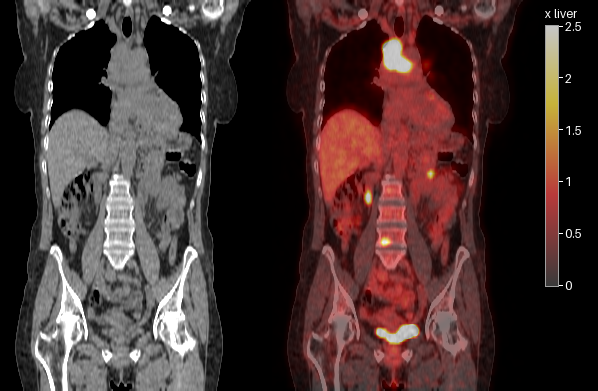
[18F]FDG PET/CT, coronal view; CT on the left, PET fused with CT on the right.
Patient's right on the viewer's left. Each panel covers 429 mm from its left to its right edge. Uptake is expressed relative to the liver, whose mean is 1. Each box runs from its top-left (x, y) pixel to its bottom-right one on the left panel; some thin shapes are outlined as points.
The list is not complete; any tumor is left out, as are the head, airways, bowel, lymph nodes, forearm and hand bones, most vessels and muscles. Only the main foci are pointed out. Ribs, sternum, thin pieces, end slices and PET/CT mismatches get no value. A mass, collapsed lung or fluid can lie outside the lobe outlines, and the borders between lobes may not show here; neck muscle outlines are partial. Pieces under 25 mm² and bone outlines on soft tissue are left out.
The plane lies in the middle of the trunk.
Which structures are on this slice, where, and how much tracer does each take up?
Urinary bladder, (126, 325) to (142, 337) and (103, 328) to (112, 334), peak above 2.5 times the liver's mean, the top of the scale. Liver, (47, 109) to (110, 205) and (115, 141) to (118, 149), here 1.0 times the whole liver's mean. Left lower lobe at (182, 113) to (200, 140). The right lower lobe is at (50, 88) to (110, 124), mean uptake 0.2 times the liver's. The right middle lobe is at (53, 75) to (110, 108), mean uptake 0.2 times the liver's. Left upper lobe, (144, 16) to (200, 115), mean uptake 0.1 times the liver's. Right upper lobe (53, 22) to (114, 80): mean uptake 0.2 times the liver's. Pancreas: (144, 156) to (151, 171). The stomach is at outline (178, 131) (184, 131) (185, 135) (189, 135) (191, 141) (189, 149) (168, 149) (164, 155) (159, 156) (159, 159) (154, 160) (154, 165) (152, 168) (151, 165) (150, 168) (152, 156) (148, 155) (148, 153) (151, 152) (151, 147) (148, 146) (147, 149) (144, 149) (141, 144) (144, 141) (157, 141) (158, 138) (177, 135), mean uptake 0.6 times the liver's. Myocardium: outline (160, 94) (177, 103) (180, 109) (182, 121) (178, 130) (174, 130) (173, 134) (155, 134) (154, 130) (146, 130) (145, 127) (142, 127) (139, 121) (139, 119) (143, 119) (147, 125) (156, 128) (157, 131) (169, 131) (170, 128) (174, 127) (177, 121) (174, 106) (170, 102) (165, 102) (164, 99) (154, 99) (154, 97) (159, 97). The left atrium is at (119, 88) to (151, 115), mean uptake 0.7 times the liver's. Right atrium, (111, 100) to (132, 121), mean uptake 0.7 times the liver's. Left ventricle, (142, 100) to (176, 130), mean uptake 0.7 times the liver's. Aorta (121, 135) to (135, 177) and (131, 50) to (147, 62): mean uptake 0.7 times the liver's. Left external iliac vein at (146, 285) to (154, 309). Left iliac vein: (127, 256) to (135, 268). The right iliac vein is at (92, 260) to (104, 290). Inferior vena cava, outline (111, 116) (117, 122) (126, 122) (126, 124) (123, 128) (123, 134) (114, 144) (115, 159) (105, 174) (101, 168) (101, 160) (108, 144) (111, 143) (110, 131) (108, 130), mean uptake 0.7 times the liver's. Pulmonary artery (119, 66) to (148, 83): mean uptake 0.7 times the liver's. Left gluteus medius (190, 260) to (205, 327): mean uptake 0.3 times the liver's. Right gluteus medius (33, 256) to (56, 334): mean uptake 0.3 times the liver's. Left gluteus minimus (182, 282) to (196, 331): mean uptake 0.3 times the liver's. Right gluteus minimus at outline (58, 285) (61, 285) (62, 291) (60, 306) (52, 327) (48, 328) (46, 334) (42, 334) (42, 328) (48, 324) (53, 309). Left iliopsoas, outline (136, 203) (140, 206) (146, 234) (150, 238) (156, 253) (159, 281) (161, 281) (161, 278) (166, 278) (167, 275) (170, 275) (174, 269) (179, 269) (175, 284) (162, 299) (157, 299) (149, 287) (138, 259) (136, 222) (134, 218) and (171, 357) to (180, 371), mean uptake 0.3 times the liver's. The right iliopsoas is at outline (100, 203) (102, 203) (104, 213) (100, 259) (92, 281) (88, 282) (82, 296) (77, 296) (68, 284) (63, 263) (67, 263) (71, 271) (75, 272) (76, 275) (82, 274) (83, 250) (97, 221), mean uptake 0.3 times the liver's. Left ilium and acetabulum, outline (187, 247) (192, 247) (197, 255) (192, 260) (189, 271) (186, 272) (186, 277) (184, 278) (180, 303) (184, 318) (182, 321) (177, 321) (176, 318) (168, 318) (167, 321) (163, 321) (156, 328) (156, 337) (154, 337) (153, 325) (158, 307) (161, 300) (172, 290) (183, 271), mean uptake 0.3 times the liver's. The left pubic bone is at (129, 350) to (139, 362). Right ilium and acetabulum outline (51, 247) (58, 247) (60, 250) (64, 277) (71, 290) (76, 294) (77, 299) (80, 300) (82, 315) (87, 328) (86, 337) (84, 337) (81, 328) (74, 321) (57, 321) (57, 316) (62, 306) (63, 285) (58, 263) (53, 253) (50, 252): mean uptake 0.5 times the liver's. Right pubic bone: (103, 350) to (112, 362). Left clavicle at (163, 6) to (170, 15). The right clavicle is at (87, 9) to (94, 18). The left femur is at (160, 319) to (195, 356), mean uptake 0.2 times the liver's. Right femur, (35, 319) to (81, 390), mean uptake 0.3 times the liver's. The left humerus is at (202, 0) to (222, 18), mean uptake 0.1 times the liver's. The vertebrae (parts of six levels) are at (123, 0) to (130, 5) and (114, 178) to (124, 180) and (107, 181) to (131, 202) and (105, 206) to (133, 224) and (104, 228) to (133, 246) and (104, 250) to (132, 268), mean uptake 0.8 times the liver's outside the focus. The right ribs are at (86, 22) to (93, 30) and (68, 34) to (73, 40) and (53, 47) to (57, 55) and (49, 66) to (52, 74) and (48, 81) to (52, 93) and (48, 100) to (51, 108) and (45, 116) to (50, 127) and (44, 138) to (47, 149) and (42, 160) to (45, 171) and (47, 188) to (49, 193). Left ribs at (161, 19) to (170, 24) and (179, 28) to (186, 33) and (195, 41) to (199, 49) and (200, 56) to (203, 65) and (200, 75) to (203, 83) and (201, 94) to (205, 102) and (200, 113) to (204, 121) and (201, 135) to (204, 149) and (197, 172) to (200, 184).
On PET there is increased uptake at (105, 325) to (145, 343), in or next to the urinary bladder (peak above 2.5 times the liver's mean, the top of the scale).
There is a focus of increased uptake in the chest, near the midline, next to the right upper lobe and the aorta (peak above 2.5 times the liver's mean, the top of the scale), at (110, 38) to (140, 71). Focal uptake in the spine, at (110, 241) to (115, 243): peak above 2.5 times the liver's mean, the top of the scale.
Further areas of uptake in the abdomen or pelvis: (93, 191) to (98, 202) and (157, 172) to (159, 174); brightest of these: peak above 2.5 times the liver's mean, the top of the scale.